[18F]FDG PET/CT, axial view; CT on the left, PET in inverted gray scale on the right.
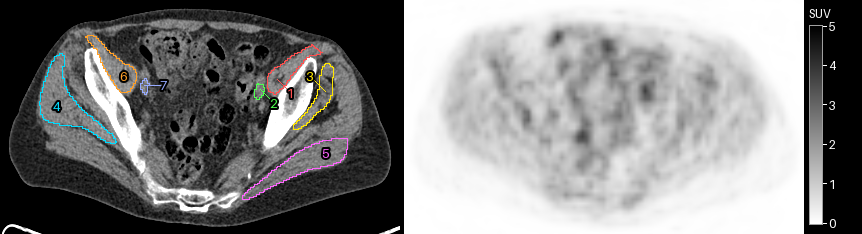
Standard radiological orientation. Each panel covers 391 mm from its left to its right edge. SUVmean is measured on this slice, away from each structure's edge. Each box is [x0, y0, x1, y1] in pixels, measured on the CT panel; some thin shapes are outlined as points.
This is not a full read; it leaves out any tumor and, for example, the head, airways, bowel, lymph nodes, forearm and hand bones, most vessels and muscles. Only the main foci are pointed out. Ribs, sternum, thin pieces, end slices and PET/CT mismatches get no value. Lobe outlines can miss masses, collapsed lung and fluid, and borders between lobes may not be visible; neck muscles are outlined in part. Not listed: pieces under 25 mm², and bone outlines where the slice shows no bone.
Pelvic level.
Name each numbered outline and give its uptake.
1: left iliopsoas, SUVmean 1.1
2: left iliac vein
3: left gluteus minimus, SUVmean 1.2
4: right gluteus medius, SUVmean 1.2
5: left gluteus maximus, SUVmean 0.8
6: right iliopsoas, SUVmean 1.2
7: right iliac vein
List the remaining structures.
Left iliac artery: [256, 72, 264, 83]
Right iliac artery: [140, 67, 149, 79]
Right gluteus maximus: outline 47,124 78,130 109,150 143,181 149,202 140,199 132,189 101,169 51,148 45,135; SUVmean 0.9
Left gluteus medius: outline 339,72 346,72 355,87 360,110 360,122 355,131 349,137 311,139 288,148 305,127 337,108; SUVmean 1.1
Right gluteus minimus: outline 73,47 79,52 82,80 106,113 106,122 85,106 71,86 67,58; SUVmean 1.1
Left ilium: [264, 57, 317, 148]; SUVmean 1.7
Right ilium: outline 88,48 96,49 108,79 127,102 131,119 139,132 138,156 144,163 142,171 135,167 108,115 89,91 85,78 85,51; SUVmean 1.9
Sacrum: outline 145,174 163,189 210,192 215,198 234,192 239,192 239,196 228,207 211,203 205,211 186,211 176,202 155,203 148,193; SUVmean 1.2